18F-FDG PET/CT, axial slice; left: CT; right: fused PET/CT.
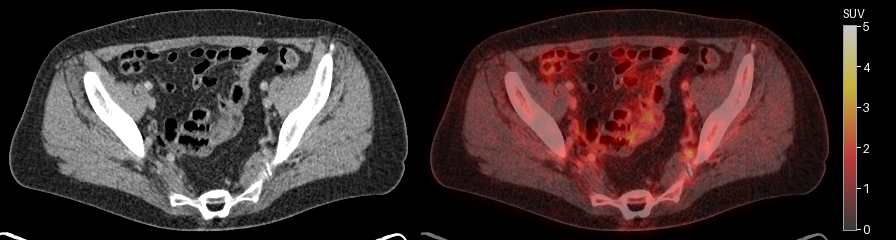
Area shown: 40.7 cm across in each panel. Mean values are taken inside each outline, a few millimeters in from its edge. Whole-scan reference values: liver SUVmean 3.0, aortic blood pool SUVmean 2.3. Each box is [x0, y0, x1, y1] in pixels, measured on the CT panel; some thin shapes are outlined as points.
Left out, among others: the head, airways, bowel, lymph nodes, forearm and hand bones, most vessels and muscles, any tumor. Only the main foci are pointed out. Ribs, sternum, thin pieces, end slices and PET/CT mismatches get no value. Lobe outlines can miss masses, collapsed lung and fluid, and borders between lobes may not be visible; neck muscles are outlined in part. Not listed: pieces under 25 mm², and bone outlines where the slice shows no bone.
Pelvic level.
| Structure | Location | Uptake |
|---|---|---|
| left iliac artery | [261, 82, 267, 90] | - |
| right iliac artery | [144, 82, 152, 89] | - |
| left iliac vein | [262, 97, 270, 107] | - |
| right iliac vein | [147, 94, 155, 109] | - |
| left gluteus maximus | outline 358,137 364,137 366,146 357,166 307,179 269,203 262,199 265,188 285,171 313,154 | SUVmean 0.6 |
| right gluteus maximus | outline 51,148 97,154 147,177 163,191 170,209 161,209 135,193 65,172 | SUVmean 0.6 |
| left gluteus medius | [307, 63, 369, 147] | SUVmean 0.8 |
| right gluteus medius | [45, 79, 124, 156] | SUVmean 0.7 |
| left gluteus minimus | outline 339,56 349,60 340,101 323,119 313,122 332,90 333,62 | SUVmean 0.7 |
| right gluteus minimus | outline 68,73 80,77 90,107 112,130 115,138 96,129 82,115 68,86 | SUVmean 0.9 |
| left iliopsoas | [267, 47, 324, 113] | SUVmean 0.8 |
| right iliopsoas | outline 88,57 97,60 121,82 143,88 146,102 137,116 128,115 108,95 99,77 85,64 | SUVmean 0.8 |
| left ilium | outline 325,54 331,54 331,84 326,99 307,123 294,149 275,164 273,160 278,152 282,125 312,89 | SUVmean 1.2 |
| right ilium | outline 87,73 98,77 109,98 135,123 143,143 143,155 133,152 94,110 85,89 | SUVmean 1.0 |
| sacrum | outline 262,176 257,201 239,199 230,205 224,216 216,213 205,219 197,206 173,206 170,201 173,194 197,199 215,190 227,191 230,196 237,197 | SUVmean 1.3 |